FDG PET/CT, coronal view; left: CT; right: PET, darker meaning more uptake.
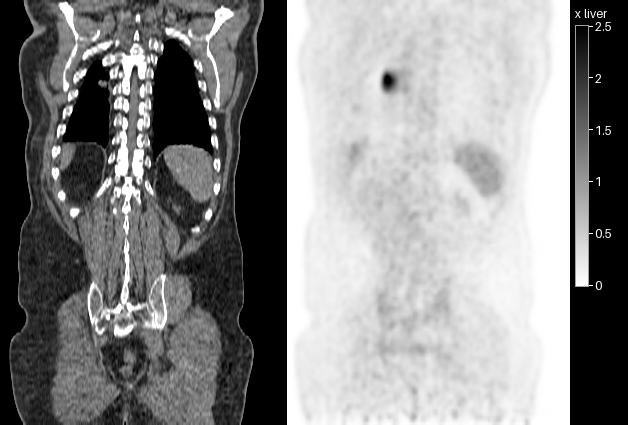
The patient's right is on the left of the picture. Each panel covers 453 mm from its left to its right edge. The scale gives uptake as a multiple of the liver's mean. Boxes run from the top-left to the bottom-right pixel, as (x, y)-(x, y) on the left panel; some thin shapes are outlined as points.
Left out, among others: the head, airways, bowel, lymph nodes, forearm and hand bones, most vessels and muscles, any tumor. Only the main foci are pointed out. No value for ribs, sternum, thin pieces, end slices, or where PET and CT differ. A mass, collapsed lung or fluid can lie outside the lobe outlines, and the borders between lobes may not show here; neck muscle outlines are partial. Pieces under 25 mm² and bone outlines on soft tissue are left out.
The plane lies in the back part of the trunk.
The left kidney is at (173, 206)-(178, 211). The liver is at (61, 147)-(74, 168). The left lower lobe is at (153, 50)-(211, 155), mean uptake 0.3 times the liver's. The right lower lobe is at (63, 72)-(108, 146), mean uptake 0.3 times the liver's. Left upper lobe at (165, 41)-(192, 77). The right upper lobe is at (89, 62)-(100, 71). Spleen, (163, 147)-(212, 202), mean uptake 0.8 times the liver's. Left deep back muscles (130, 200)-(164, 299) and (140, 12)-(157, 49): mean uptake 0.4 times the liver's. Right deep back muscles (81, 200)-(123, 305) and (114, 19)-(134, 52): mean uptake 0.5 times the liver's. The left gluteus maximus is at (141, 309)-(219, 424), mean uptake 0.3 times the liver's. Right gluteus maximus, (55, 294)-(114, 424), mean uptake 0.4 times the liver's. Left gluteus medius, (165, 275)-(192, 318), mean uptake 0.3 times the liver's. Left ilium (149, 275)-(166, 327): mean uptake 0.7 times the liver's. The right ilium is at (88, 281)-(101, 321), mean uptake 0.7 times the liver's. Sacrum (95, 297)-(155, 336): mean uptake 0.6 times the liver's. Left scapula outline (222, 6) (223, 9) (229, 9) (232, 15) (222, 22) (218, 30) (210, 37) (208, 44) (210, 55) (215, 62) (218, 78) (218, 105) (215, 105) (216, 75) (207, 52) (207, 41) (191, 40) (188, 43) (188, 37) (189, 31) (193, 37) (208, 34) (211, 28) (214, 27) (217, 9) (221, 9): mean uptake 0.4 times the liver's. Right scapula at outline (61, 3) (68, 3) (70, 6) (74, 30) (77, 31) (80, 37) (87, 37) (86, 43) (85, 40) (77, 41) (74, 58) (71, 59) (70, 65) (66, 69) (67, 90) (64, 90) (64, 72) (68, 59) (75, 49) (75, 37) (64, 12) (61, 11) and (90, 31)-(98, 40). Vertebrae (parts of 16 levels): (135, 16)-(139, 21) and (134, 31)-(138, 40) and (148, 37)-(155, 49) and (116, 41)-(118, 46) and (130, 44)-(142, 55) and (115, 53)-(149, 68) and (138, 66)-(145, 77) and (119, 69)-(130, 83) and (123, 81)-(128, 93) and (140, 87)-(144, 96) and (124, 100)-(128, 111) and (139, 103)-(143, 115) and (122, 119)-(127, 127) and (137, 119)-(142, 130) and (118, 131)-(126, 152) and (137, 134)-(142, 146) and (115, 150)-(127, 174) and (132, 150)-(142, 174) and (114, 172)-(119, 180) and (137, 175)-(142, 183) and (118, 178)-(135, 196) and (113, 187)-(117, 199) and (135, 191)-(139, 202) and (122, 197)-(129, 211) and (124, 216)-(128, 233) and (124, 237)-(128, 255) and (125, 256)-(128, 280) and (121, 281)-(128, 296). Right ribs at outline (100, 44) (109, 44) (109, 46) (107, 46) (106, 49) (101, 49) (100, 52) (94, 52) (93, 55) (88, 55) (87, 58) (83, 58) (84, 53) (86, 53) (87, 50) (92, 50) (93, 47) (99, 47) and (103, 53)-(113, 65) and (74, 69)-(85, 83) and (110, 69)-(117, 77) and (113, 84)-(120, 93) and (68, 91)-(77, 102) and (114, 97)-(121, 108) and (63, 106)-(71, 118) and (114, 116)-(120, 124) and (57, 125)-(64, 136) and (113, 134)-(118, 143) and (52, 147)-(59, 158) and (109, 153)-(115, 161) and (52, 169)-(58, 180) and (98, 178)-(110, 196) and (59, 191)-(63, 199) and (70, 209)-(77, 215). Left ribs at outline (166, 28) (173, 28) (173, 30) (177, 31) (178, 34) (182, 34) (183, 37) (186, 37) (189, 46) (187, 43) (184, 43) (183, 40) (178, 40) (177, 36) (170, 36) (169, 33) (166, 33) and (156, 44)-(162, 49) and (151, 53)-(156, 65) and (195, 59)-(202, 71) and (147, 69)-(153, 77) and (199, 81)-(205, 90) and (146, 81)-(151, 93) and (204, 100)-(210, 108) and (146, 100)-(150, 108) and (143, 116)-(149, 127) and (209, 119)-(215, 127) and (211, 137)-(217, 149) and (144, 137)-(148, 146) and (145, 156)-(150, 165) and (214, 159)-(219, 171) and (146, 181)-(152, 193) and (214, 184)-(219, 193) and (205, 209)-(211, 221) and (192, 228)-(199, 233).
A focus of increased uptake lies in the right lung field, in or next to the right lower lobe, at (95, 72)-(109, 90); peak over 2.5 x liver, where the scale ends.